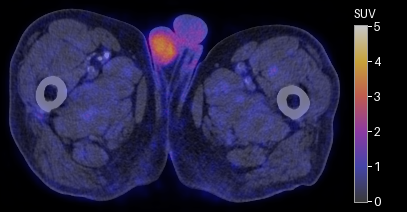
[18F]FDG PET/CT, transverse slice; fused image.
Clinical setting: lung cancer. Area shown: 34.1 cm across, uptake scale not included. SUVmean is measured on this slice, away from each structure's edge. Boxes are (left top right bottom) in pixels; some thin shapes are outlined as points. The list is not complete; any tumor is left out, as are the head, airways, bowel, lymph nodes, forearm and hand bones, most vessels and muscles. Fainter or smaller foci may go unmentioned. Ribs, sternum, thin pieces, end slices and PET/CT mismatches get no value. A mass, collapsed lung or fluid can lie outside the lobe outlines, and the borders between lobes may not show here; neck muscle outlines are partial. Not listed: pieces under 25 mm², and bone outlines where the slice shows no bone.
Upper thighs.
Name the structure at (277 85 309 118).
Left femur, mean SUV 0.4.
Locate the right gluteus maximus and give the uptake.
At (35 127 95 183); mean SUV 0.4.
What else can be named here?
Left gluteus maximus: (258 132 309 180); mean SUV 0.4
Right femur: (36 76 66 111); mean SUV 0.4